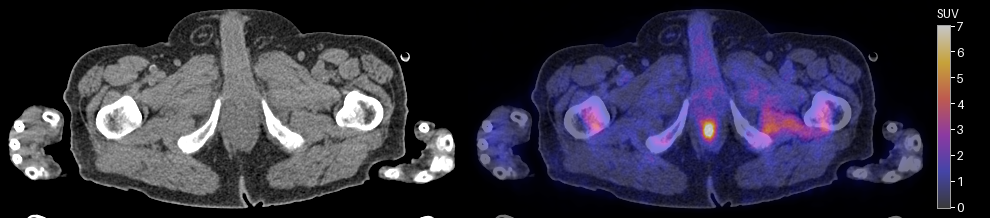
18F-FDG PET/CT, axial view; left: CT; right: fused PET/CT.
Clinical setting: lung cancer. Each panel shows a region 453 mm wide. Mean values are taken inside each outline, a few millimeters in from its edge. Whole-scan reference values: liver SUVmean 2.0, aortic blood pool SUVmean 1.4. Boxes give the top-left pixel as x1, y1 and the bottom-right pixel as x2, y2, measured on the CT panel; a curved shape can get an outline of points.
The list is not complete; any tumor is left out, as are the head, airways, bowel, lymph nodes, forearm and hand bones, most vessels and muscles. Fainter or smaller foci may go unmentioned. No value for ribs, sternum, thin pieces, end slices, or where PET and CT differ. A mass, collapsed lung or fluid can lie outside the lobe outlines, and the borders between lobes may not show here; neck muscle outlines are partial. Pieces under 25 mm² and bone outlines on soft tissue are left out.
Pelvic level.
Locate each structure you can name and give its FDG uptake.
On this slice:
Left gluteus maximus: x1=270 y1=137 x2=377 y2=188; mean SUV 0.9
Right gluteus maximus: x1=96 y1=143 x2=215 y2=191; mean SUV 0.8
Left ischiopubic ramus and ischium: outline 262,98 272,116 284,128 300,135 303,140 300,145 286,147 270,133; mean SUV 1.5
Right ischiopubic ramus and ischium: outline 218,98 220,105 212,133 197,150 189,153 182,150 178,144 179,138 192,134 206,124; mean SUV 2.0
Left femur: x1=337 y1=91 x2=383 y2=131; mean SUV 1.9
Right femur: x1=96 y1=96 x2=140 y2=139; mean SUV 1.8
There is also increased uptake at x1=235 y1=120 x2=247 y2=139 (peak above the display maximum of SUV 7), outside the named organs. Uptake is also increased at x1=296 y1=123 x2=307 y2=132 (SUV up to 4.8 here).